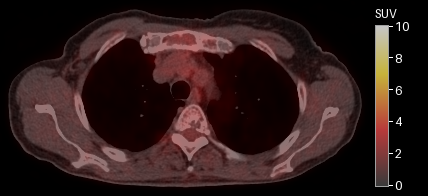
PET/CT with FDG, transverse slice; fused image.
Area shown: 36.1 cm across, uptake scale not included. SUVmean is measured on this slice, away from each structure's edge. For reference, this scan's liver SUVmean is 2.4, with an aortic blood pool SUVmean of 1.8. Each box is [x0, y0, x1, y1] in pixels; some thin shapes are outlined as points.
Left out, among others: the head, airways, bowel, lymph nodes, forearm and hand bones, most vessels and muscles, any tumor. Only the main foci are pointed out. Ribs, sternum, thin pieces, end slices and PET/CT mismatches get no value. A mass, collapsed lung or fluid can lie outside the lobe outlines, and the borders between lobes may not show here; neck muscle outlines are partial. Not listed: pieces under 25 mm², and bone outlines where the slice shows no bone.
Thoracic level.
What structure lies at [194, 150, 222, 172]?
Left deep back muscles, SUVmean 1.1.
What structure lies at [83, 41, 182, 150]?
Right upper lobe, SUVmean 0.5, well below the liver.
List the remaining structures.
Left upper lobe: [206, 47, 298, 147]; SUVmean 0.5, well below the liver
Right ribs: [94, 34, 124, 61] and [75, 94, 88, 129] and [103, 148, 127, 161]
Vertebra: [175, 105, 207, 132] and [172, 138, 207, 158]; SUVmean 1.7
Left lower lobe: [232, 144, 273, 154]
Right scapula: outline 43,104 52,107 62,134 84,152 105,160 107,169 91,162 80,166 73,164 79,158 79,152 60,135 53,117 36,109 36,105
Left ribs: [252, 41, 276, 60] and [297, 82, 305, 110] and [276, 131, 298, 157] and [215, 142, 245, 159]
Left scapula: outline 328,107 337,108 337,112 325,119 315,138 293,155 290,160 291,169 272,175 275,166 286,160 314,136 320,127 322,115
Sternum: [157, 30, 219, 51]
Right deep back muscles: [154, 148, 184, 170]; SUVmean 0.9